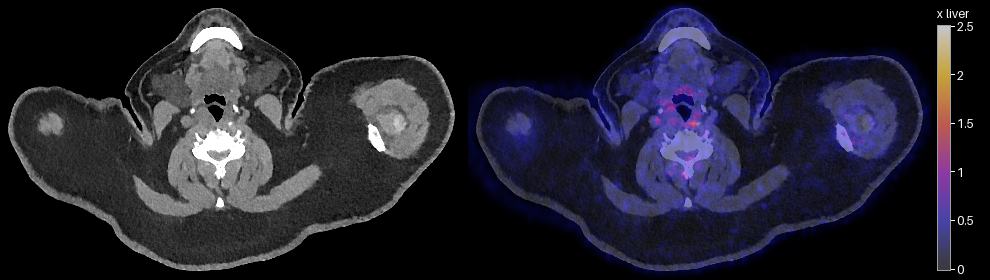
18F-FDG PET/CT, transverse slice; CT on the left, PET fused with CT on the right.
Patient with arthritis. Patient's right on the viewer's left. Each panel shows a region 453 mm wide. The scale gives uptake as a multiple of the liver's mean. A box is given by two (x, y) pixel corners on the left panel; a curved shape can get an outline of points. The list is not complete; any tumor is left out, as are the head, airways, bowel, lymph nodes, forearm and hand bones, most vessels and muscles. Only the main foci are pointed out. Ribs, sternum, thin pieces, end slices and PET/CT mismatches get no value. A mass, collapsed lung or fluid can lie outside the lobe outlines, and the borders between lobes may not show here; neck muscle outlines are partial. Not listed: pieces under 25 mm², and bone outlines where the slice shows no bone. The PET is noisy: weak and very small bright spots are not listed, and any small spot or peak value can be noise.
Level of the middle cervical spine.
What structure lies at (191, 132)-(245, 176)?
Cervical vertebra, mean uptake 0.3 times the liver's.
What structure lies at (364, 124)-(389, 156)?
Left scapula.
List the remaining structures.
Left humerus: (386, 108)-(408, 126)